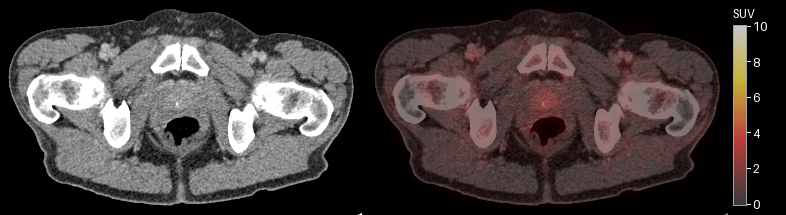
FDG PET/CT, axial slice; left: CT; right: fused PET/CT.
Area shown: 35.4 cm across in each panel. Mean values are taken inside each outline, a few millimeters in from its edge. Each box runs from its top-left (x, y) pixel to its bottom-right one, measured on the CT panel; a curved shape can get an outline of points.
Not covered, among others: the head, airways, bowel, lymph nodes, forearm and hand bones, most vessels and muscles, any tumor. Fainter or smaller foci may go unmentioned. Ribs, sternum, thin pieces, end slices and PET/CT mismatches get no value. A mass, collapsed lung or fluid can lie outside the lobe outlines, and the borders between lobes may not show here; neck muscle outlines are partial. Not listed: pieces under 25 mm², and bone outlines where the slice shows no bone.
The slice passes through the pelvis.
| Structure | Location | Uptake |
|---|---|---|
| left gluteus maximus | (192, 136) to (313, 192) | SUVmean 0.6 |
| right gluteus maximus | (49, 127) to (166, 191) | SUVmean 0.5 |
| left iliopsoas | (266, 58) to (291, 75) | SUVmean 0.7 |
| right iliopsoas | (69, 53) to (96, 69) | SUVmean 0.8 |
| left ischium | (227, 106) to (256, 152) | SUVmean 1.0 |
| left hip bone | (181, 44) to (208, 75) | SUVmean 1.1 |
| right ischium | (103, 101) to (130, 148) | SUVmean 1.0 |
| right pubic bone | (151, 43) to (179, 72) | SUVmean 1.2 |
| left femur | (252, 80) to (332, 136) | SUVmean 0.6 |
| right femur | (27, 74) to (107, 123) | SUVmean 0.7 |